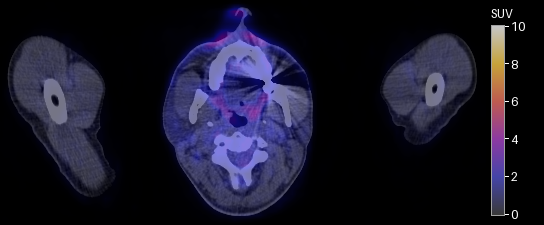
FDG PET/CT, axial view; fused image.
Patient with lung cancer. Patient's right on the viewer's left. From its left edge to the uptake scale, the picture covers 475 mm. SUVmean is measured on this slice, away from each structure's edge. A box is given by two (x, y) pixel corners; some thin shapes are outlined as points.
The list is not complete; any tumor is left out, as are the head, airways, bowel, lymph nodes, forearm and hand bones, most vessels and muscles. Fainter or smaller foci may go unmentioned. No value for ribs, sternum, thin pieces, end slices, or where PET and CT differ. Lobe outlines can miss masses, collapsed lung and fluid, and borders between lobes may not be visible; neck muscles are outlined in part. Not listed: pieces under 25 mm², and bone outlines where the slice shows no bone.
Level of the upper cervical spine.
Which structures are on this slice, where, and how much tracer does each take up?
[{"structure": "left humerus", "location": "(426, 72)-(443, 106)", "uptake": "SUVmean 0.5"}, {"structure": "right humerus", "location": "(44, 78)-(66, 123)", "uptake": "SUVmean 0.4"}, {"structure": "cervical vertebrae (parts of two levels)", "location": "outline (236, 132) (252, 140) (243, 151) (224, 150) (227, 160) (236, 169) (246, 167) (256, 152) (266, 158) (250, 169) (249, 185) (241, 174) (234, 174) (234, 188) (230, 173) (213, 162) (213, 155) (216, 148) (214, 138) and (256, 138)-(266, 146) and (259, 152)-(267, 157)", "uptake": "SUVmean 1.9"}]
Focal uptake at the level of the upper neck, over 4 cm in front of the spine, at (245, 33)-(259, 41): peak SUV 4.1 in this picture. There is a focus of increased uptake at the level of the upper neck, over 4 cm in front of the spine (peak SUV 3.8 in this picture), at (209, 35)-(227, 45). Focal uptake at the level of the upper neck, left of the midline, in front of the spine, at (249, 107)-(259, 118): peak SUV 3.8 in this picture.